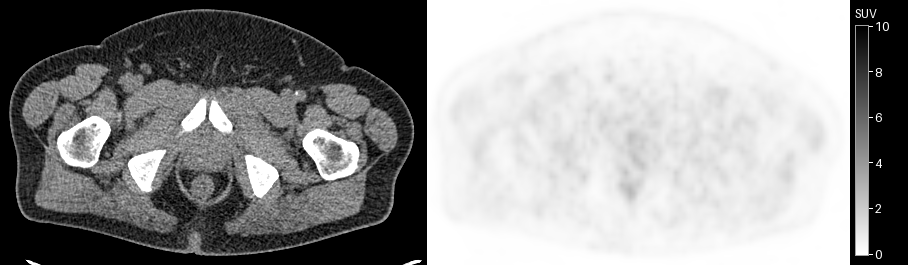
[18F]FDG PET/CT, axial view; CT on the left, PET in inverted gray scale on the right.
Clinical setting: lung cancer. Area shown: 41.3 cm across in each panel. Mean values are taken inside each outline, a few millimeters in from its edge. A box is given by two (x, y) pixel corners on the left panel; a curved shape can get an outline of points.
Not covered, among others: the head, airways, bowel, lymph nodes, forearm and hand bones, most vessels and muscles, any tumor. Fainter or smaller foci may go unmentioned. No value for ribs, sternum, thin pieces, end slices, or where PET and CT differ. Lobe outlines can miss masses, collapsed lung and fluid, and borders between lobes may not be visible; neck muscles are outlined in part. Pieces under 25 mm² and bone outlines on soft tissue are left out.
The slice passes through the pelvis.
The left femoral artery is at (296, 91)-(305, 99). Left gluteus maximus, (229, 181)-(361, 234), SUVmean 0.7. Right gluteus maximus (43, 167)-(171, 230): SUVmean 0.7. Left iliopsoas, (306, 106)-(330, 126), SUVmean 1.2. Right iliopsoas (91, 89)-(114, 116): SUVmean 1.0. Left ischium, (245, 155)-(278, 197), SUVmean 0.9. Left pubic bone, (209, 100)-(231, 136), SUVmean 1.2. Right ischium (128, 151)-(165, 191): SUVmean 1.1. The right pubic bone is at (180, 98)-(205, 134), SUVmean 1.3. Left femur, (302, 129)-(358, 179), SUVmean 0.8. The right femur is at (57, 116)-(110, 167), SUVmean 0.7.